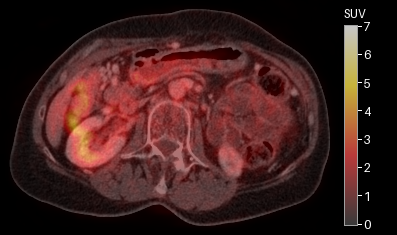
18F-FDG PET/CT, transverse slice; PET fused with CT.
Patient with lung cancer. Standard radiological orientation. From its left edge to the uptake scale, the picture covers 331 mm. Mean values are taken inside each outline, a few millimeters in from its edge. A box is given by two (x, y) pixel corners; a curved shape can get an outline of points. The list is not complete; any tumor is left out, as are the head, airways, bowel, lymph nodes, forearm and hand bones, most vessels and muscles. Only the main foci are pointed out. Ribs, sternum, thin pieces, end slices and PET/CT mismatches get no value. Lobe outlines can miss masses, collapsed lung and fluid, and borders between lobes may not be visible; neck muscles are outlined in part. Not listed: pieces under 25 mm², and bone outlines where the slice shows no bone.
Abdomen.
Left kidney: (218, 143)-(242, 176). Right kidney (66, 116)-(125, 167): SUVmean 2.8. The liver is at outline (78, 71) (84, 73) (71, 92) (59, 145) (52, 147) (46, 136) (49, 105). Stomach (180, 45)-(248, 73): SUVmean 1.1. The aorta is at (169, 80)-(185, 98). Left deep back muscles (171, 168)-(230, 207): SUVmean 0.7. Right deep back muscles (94, 162)-(154, 199): SUVmean 0.7. Left psoas at (195, 122)-(201, 151). Right psoas: (132, 119)-(142, 145). Vertebrae (parts of two levels), outline (168, 100) (179, 103) (188, 112) (188, 147) (204, 163) (194, 162) (188, 172) (182, 170) (182, 162) (174, 155) (180, 145) (170, 139) (158, 139) (153, 143) (162, 155) (154, 153) (147, 159) (122, 156) (136, 151) (148, 141) (152, 109) and (172, 160)-(179, 168) and (155, 174)-(165, 193), SUVmean 1.4. Right ribs at (38, 108)-(42, 116) and (45, 148)-(54, 161). Left rib at (283, 165)-(291, 173).
On PET there is increased uptake at (70, 119)-(76, 130), in or next to the right kidney (peak SUV 4.5 in this picture).